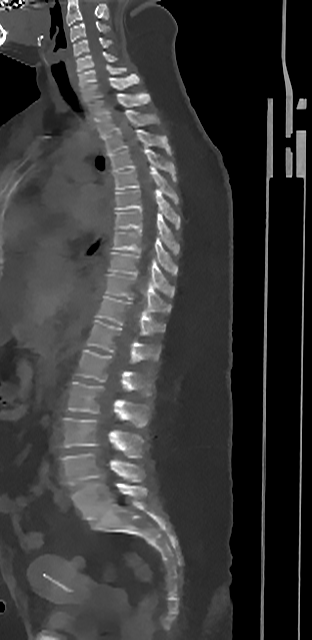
CT, curved sagittal reformat along the spine, bone window.
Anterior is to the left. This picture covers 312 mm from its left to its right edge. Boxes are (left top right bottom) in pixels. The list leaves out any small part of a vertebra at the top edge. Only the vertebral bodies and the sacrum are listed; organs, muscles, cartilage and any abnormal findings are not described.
C2 at (66 0 81 23) (only partly shown). C3: (70 24 86 35). C4: (73 40 89 53). The C5 vertebra is at (78 54 92 65). C6 at (79 70 95 83). C7: (82 84 100 97). T1 at (91 98 107 113). T2: (98 116 114 132). T3: (106 132 124 149). The T4 vertebra is at (111 150 131 167). The T5 vertebra is at (115 169 137 187). T6: (117 190 140 207). T7 at (115 210 142 227). T8 at (114 230 142 249). The T9 vertebra is at (111 252 139 271). The T10 vertebra is at (108 273 134 294). T11 at (99 296 128 321). The T12 vertebra is at (88 321 119 348). L1 at (78 349 110 379). The L2 vertebra is at (68 382 101 411). L3 at (66 418 95 445). L4: (65 452 98 483). L5 at (74 482 110 518). Sacrum and coccyx: (95 500 182 629).